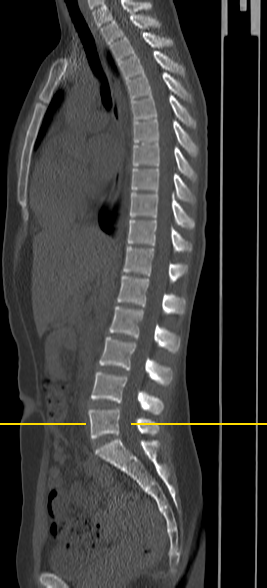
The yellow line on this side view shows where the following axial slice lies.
The line crosses the L5 vertebral body.
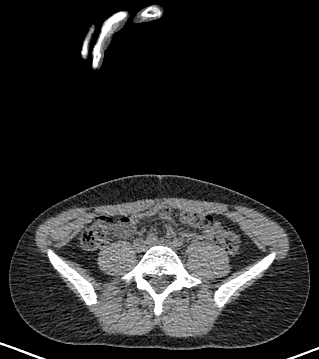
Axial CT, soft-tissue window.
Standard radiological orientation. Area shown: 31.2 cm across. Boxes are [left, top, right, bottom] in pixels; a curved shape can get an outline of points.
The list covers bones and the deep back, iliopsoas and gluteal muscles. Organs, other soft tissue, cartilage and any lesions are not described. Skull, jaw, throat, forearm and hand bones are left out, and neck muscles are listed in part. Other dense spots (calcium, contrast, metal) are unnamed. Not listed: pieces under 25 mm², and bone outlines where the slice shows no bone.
L5: outline 153,247 172,250 190,277 200,281 170,290 161,301 158,313 154,312 153,296 144,287 138,287 135,278 127,281 122,278. Left iliac bone at outline 273,251 274,258 267,267 234,290 223,306 216,304 214,293 221,285 254,267. Right iliac bone: outline 48,248 92,285 95,303 87,304 74,284 53,266. Left paraspinal muscles: [164, 293, 215, 335]. Right paraspinal muscles at [98, 288, 152, 332]. The right gluteus medius is at [65, 279, 76, 292]. The left psoas muscle is at [185, 242, 227, 277]. Right psoas muscle at [98, 242, 137, 272]. The right iliacus muscle is at [71, 262, 92, 278].